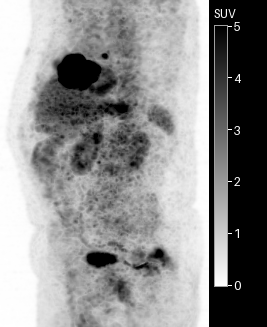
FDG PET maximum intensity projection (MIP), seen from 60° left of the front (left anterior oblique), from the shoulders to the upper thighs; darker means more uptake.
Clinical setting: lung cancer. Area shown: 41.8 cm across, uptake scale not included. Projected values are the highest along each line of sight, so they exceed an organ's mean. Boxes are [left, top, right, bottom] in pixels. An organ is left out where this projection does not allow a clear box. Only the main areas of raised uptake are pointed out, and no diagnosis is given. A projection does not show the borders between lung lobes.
From top to bottom:
- Liver: [31, 68, 116, 144]; projected value about SUV 3.4
- Spleen: [141, 103, 176, 135]; projected value about SUV 2.6
- Right kidney: [63, 124, 105, 177]; peak over SUV 5, where the scale ends
- Left kidney: [114, 125, 151, 179]; peak over SUV 5, where the scale ends
- Urinary bladder: [83, 251, 121, 276]; peak over SUV 5, where the scale ends
An area of increased uptake lies in the chest, right of the midline, covering [54, 52, 101, 91]; peak over SUV 5, where the scale ends. A focus of increased uptake lies over the right lower lobe, at [101, 53, 107, 59]; peak over SUV 5, where the scale ends. A focus of increased uptake lies over the left femur, at [133, 262, 149, 269]; peak over SUV 5, where the scale ends.
Further increased uptake at [117, 283, 123, 293] (peak SUV 4.6 in this picture) lies outside the named organs, though on this projection it may overlap them. There is also increased uptake at [149, 248, 165, 262] on this projection (peak over SUV 5, where the scale ends).